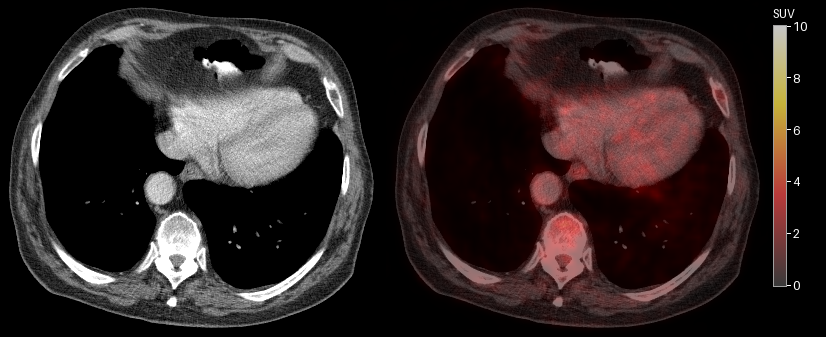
18F-FDG PET/CT, axial view; left: CT; right: fused PET/CT.
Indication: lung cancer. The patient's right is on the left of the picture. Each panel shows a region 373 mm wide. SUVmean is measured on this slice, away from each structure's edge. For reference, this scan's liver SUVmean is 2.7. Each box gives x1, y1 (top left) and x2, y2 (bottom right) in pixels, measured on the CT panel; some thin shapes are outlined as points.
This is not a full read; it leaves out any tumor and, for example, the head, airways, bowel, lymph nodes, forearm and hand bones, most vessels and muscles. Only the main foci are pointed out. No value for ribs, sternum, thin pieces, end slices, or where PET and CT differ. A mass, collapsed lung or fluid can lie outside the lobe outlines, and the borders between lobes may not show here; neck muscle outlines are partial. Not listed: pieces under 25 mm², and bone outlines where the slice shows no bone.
Thoracic level.
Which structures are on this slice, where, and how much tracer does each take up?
Structures:
- Left lower lobe: x1=184 y1=135 x2=341 y2=288; SUVmean 0.7, well below the liver
- Right lower lobe: x1=39 y1=76 x2=183 y2=271; SUVmean 0.3, well below the liver
- Right middle lobe: x1=64 y1=46 x2=120 y2=82; SUVmean 0.4, well below the liver
- Myocardium: x1=216 y1=99 x2=318 y2=185; SUVmean 1.7, below the liver
- Right atrium: x1=172 y1=101 x2=209 y2=152; SUVmean 1.9, below the liver
- Left ventricle: x1=232 y1=115 x2=306 y2=166; SUVmean 1.8, below the liver
- Right ventricle: x1=196 y1=84 x2=298 y2=140; SUVmean 1.7, below the liver
- Aorta: x1=145 y1=173 x2=174 y2=203; SUVmean 1.6, below the liver
- Inferior vena cava: x1=156 y1=130 x2=188 y2=158; SUVmean 1.3, below the liver
- Left deep back muscles: x1=181 y1=280 x2=229 y2=308; SUVmean 0.9
- Right deep back muscles: x1=118 y1=273 x2=168 y2=299; SUVmean 0.9
- Vertebrae (parts of three levels): x1=155 y1=213 x2=200 y2=268 and outline 156,264 168,267 173,272 197,268 195,272 185,277 173,288 169,278 156,268 and x1=169 y1=296 x2=175 y2=305; SUVmean 3.0
- Right ribs: x1=58 y1=49 x2=87 y2=80 and x1=32 y1=124 x2=41 y2=165 and x1=138 y1=244 x2=157 y2=271 and outline 55,246 85,269 114,280 96,283 84,279 68,266
- Left ribs: x1=327 y1=83 x2=343 y2=117 and x1=341 y1=156 x2=348 y2=194 and x1=197 y1=249 x2=205 y2=269 and outline 321,252 314,265 300,279 268,299 253,300 238,294 261,292 283,283